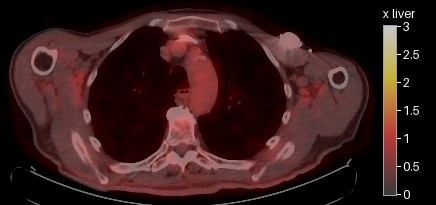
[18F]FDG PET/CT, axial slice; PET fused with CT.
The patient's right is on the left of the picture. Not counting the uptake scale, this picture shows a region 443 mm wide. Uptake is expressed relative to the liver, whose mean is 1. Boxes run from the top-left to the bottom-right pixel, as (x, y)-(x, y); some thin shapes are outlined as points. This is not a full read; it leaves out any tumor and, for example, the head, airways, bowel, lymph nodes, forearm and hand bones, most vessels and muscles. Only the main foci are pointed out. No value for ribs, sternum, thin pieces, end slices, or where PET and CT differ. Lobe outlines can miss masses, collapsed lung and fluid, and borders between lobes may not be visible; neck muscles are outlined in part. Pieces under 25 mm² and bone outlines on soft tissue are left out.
Thoracic level.
Structures:
- Lower lobe of the left lung: (199, 116)-(271, 159); about 0.2 x liver
- Lower lobe of the right lung: (133, 152)-(151, 160)
- Upper lobe of the left lung: (206, 32)-(283, 135); about 0.2 x liver
- Upper lobe of the right lung: (90, 28)-(174, 161); about 0.2 x liver
- Aorta: (188, 59)-(215, 113); about 0.8 x liver
- Left paraspinal muscles: (187, 163)-(206, 176)
- Right paraspinal muscles: (155, 164)-(178, 178)
- Left humerus: (328, 67)-(347, 88); about 0.2 x liver
- Right humerus: (31, 46)-(57, 74); about 0.2 x liver
- Left scapula: outline (287, 142) (293, 144) (291, 153) (254, 179) (253, 175)
- Right scapula: outline (74, 131) (83, 138) (93, 163) (107, 178) (105, 182) (101, 182) (91, 165) (79, 155) (73, 144)
- Sternum: (164, 16)-(220, 33)
- Vertebrae (parts of two levels): (167, 120)-(195, 145) and (183, 151)-(210, 168) and (152, 152)-(179, 170) and (178, 159)-(188, 170); about 0.6 x liver
- Right ribs: (110, 33)-(128, 51) and (87, 71)-(95, 86) and (84, 110)-(90, 123) and (90, 137)-(100, 151) and outline (165, 141) (167, 144) (165, 152) (151, 164) (149, 169) (117, 172) (111, 168) (117, 164) (133, 164) (144, 160) (159, 150)
- Left ribs: (264, 47)-(277, 66) and (284, 84)-(290, 97) and (282, 112)-(289, 124) and (266, 137)-(278, 149) and outline (197, 147) (221, 159) (251, 162) (251, 166) (245, 169) (213, 167)